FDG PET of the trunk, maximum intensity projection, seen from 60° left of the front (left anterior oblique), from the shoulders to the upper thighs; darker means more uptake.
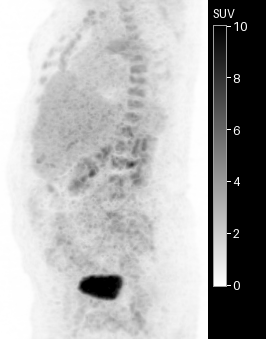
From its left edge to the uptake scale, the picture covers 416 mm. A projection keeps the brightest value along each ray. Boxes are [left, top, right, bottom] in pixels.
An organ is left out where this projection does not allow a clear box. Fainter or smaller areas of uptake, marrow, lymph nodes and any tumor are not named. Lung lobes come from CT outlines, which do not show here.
Organs that stand out:
Liver: [26, 69, 127, 183]; around SUV 2.5 as projected
Left kidney: [116, 130, 158, 195]; SUV up to 5.9 here
Right kidney: [60, 139, 118, 200]; SUV up to 6.8 here
Bladder: [75, 271, 126, 306]; peak above the display maximum of SUV 10
Increased uptake in the chest, left of the midline covers [103, 37, 139, 63] (SUV up to 4.0 here).